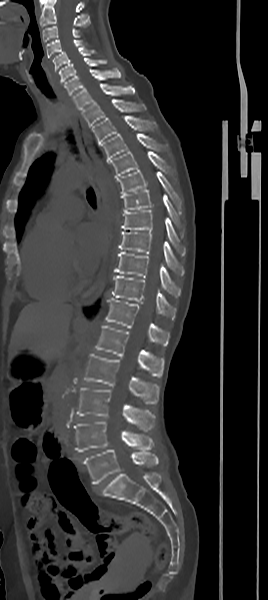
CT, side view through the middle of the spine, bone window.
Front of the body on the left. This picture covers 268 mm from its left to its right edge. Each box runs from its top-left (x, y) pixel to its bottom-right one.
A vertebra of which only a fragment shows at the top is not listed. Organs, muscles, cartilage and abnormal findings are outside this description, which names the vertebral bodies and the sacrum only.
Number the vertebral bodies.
Vertebral bodies, top to bottom:
C2: (39, 0) to (56, 25) (cut by the top edge)
C3: (42, 26) to (58, 37)
C4: (47, 40) to (61, 51)
C5: (54, 52) to (66, 63)
C6: (60, 64) to (74, 76)
C7: (66, 76) to (80, 89)
T1: (75, 89) to (90, 106)
T2: (84, 104) to (102, 121)
T3: (95, 118) to (113, 137)
T4: (104, 135) to (124, 153)
T5: (113, 152) to (136, 171)
T6: (120, 171) to (145, 189)
T7: (124, 190) to (150, 207)
T8: (124, 208) to (153, 227)
T9: (121, 232) to (151, 249)
T10: (118, 252) to (148, 273)
T11: (114, 274) to (144, 298)
T12: (109, 298) to (137, 325)
L1: (99, 326) to (128, 353)
L2: (85, 354) to (119, 381)
L3: (79, 388) to (111, 414)
L4: (76, 422) to (108, 449)
L5: (86, 450) to (119, 481)
Sacrum and coccyx: (102, 472) to (179, 589)